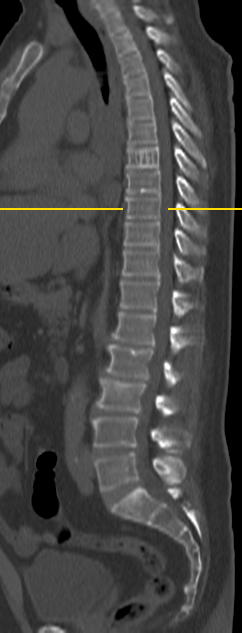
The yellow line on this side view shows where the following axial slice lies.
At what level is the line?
The line crosses the T9 vertebral body.
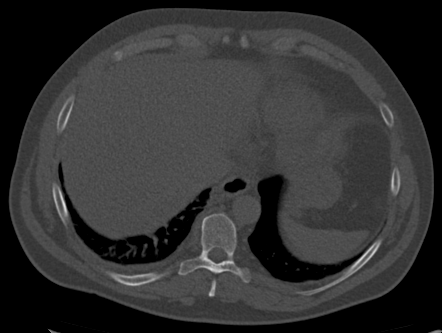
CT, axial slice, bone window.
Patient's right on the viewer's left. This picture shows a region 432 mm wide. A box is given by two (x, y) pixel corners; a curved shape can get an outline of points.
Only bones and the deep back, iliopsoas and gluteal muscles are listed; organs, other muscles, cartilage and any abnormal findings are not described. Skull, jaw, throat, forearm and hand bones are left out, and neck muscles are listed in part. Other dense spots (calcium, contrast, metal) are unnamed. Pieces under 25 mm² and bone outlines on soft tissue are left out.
| Structure | Location |
|---|---|
| part of T8 | (210, 280)-(215, 296) |
| T9 vertebra | (179, 213)-(250, 282) |
| left 7th rib | (379, 104)-(394, 128) |
| left 8th rib | (391, 169)-(398, 195) |
| left 9th rib | outline (378, 241) (380, 243) (374, 254) (340, 282) (312, 294) (296, 292) (318, 289) (337, 280) |
| right 7th rib | (57, 96)-(73, 134) |
| right 8th rib | (53, 184)-(67, 228) |
| right 9th rib | (110, 272)-(167, 285) |
| left deep back muscles | (219, 275)-(273, 303) |
| right deep back muscles | (156, 270)-(209, 297) |